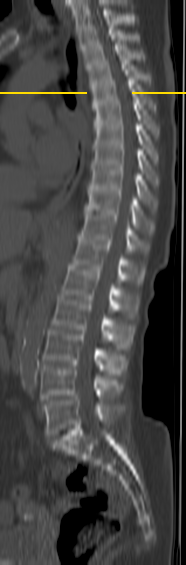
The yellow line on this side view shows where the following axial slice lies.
The line runs through the body of T5.
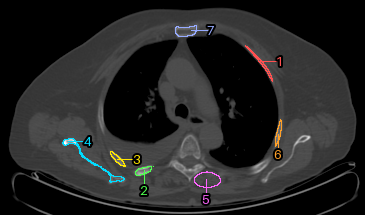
Axial CT, bone window.
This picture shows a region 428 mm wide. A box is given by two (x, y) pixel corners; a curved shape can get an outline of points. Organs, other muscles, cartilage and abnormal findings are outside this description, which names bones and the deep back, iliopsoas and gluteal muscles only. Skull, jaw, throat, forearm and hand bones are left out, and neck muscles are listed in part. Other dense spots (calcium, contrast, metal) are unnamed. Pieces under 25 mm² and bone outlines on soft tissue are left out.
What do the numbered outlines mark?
1: left 3rd rib
2: right 5th rib
3: right 4th rib
4: right scapula
5: left deep back muscles
6: left 4th rib
7: sternum
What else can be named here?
T5 vertebra: (179, 135)-(200, 158) and (173, 162)-(203, 179)
Left 5th rib: (250, 159)-(268, 174)
Right 3rd rib: (98, 103)-(103, 132)
Left scapula: outline (301, 135) (308, 135) (309, 138) (304, 142) (298, 143) (294, 147) (291, 157) (283, 165) (275, 168) (269, 174) (267, 179) (263, 181) (262, 180) (269, 171) (280, 165) (289, 157) (295, 141)
Right deep back muscles: (155, 171)-(186, 187)